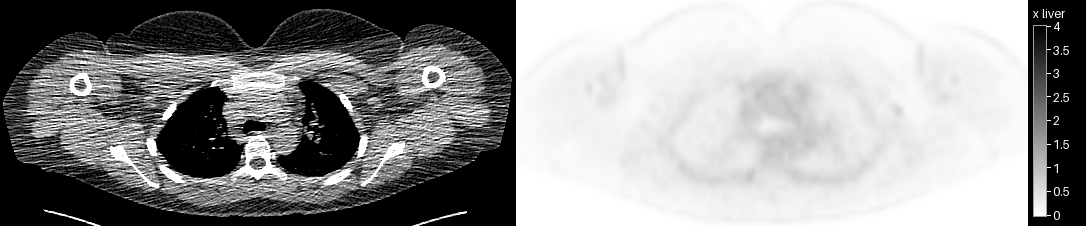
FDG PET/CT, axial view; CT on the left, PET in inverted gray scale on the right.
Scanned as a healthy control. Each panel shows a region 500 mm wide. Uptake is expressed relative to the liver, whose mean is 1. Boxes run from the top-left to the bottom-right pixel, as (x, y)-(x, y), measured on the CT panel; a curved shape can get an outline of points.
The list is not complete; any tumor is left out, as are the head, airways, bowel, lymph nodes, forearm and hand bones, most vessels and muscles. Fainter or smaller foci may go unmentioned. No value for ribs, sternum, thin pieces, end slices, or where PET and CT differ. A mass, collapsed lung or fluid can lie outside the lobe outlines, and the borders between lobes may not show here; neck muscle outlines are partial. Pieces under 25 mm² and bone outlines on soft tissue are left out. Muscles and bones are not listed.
The slice passes through the chest.
Structures:
- Left lower lobe: (279, 154)-(334, 175)
- Left upper lobe: (290, 84)-(358, 169); mean uptake 0.4 times the liver's
- Right upper lobe: (158, 90)-(241, 176); mean uptake 0.3 times the liver's
- Aorta: (273, 119)-(298, 153) and (258, 101)-(280, 115); mean uptake 0.8 times the liver's